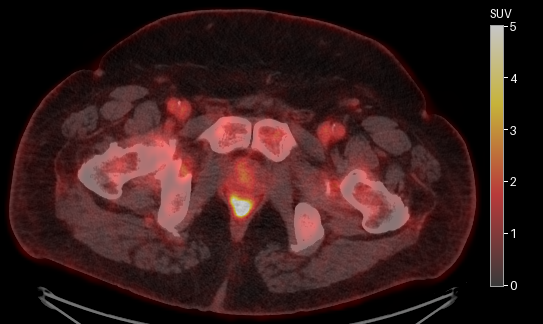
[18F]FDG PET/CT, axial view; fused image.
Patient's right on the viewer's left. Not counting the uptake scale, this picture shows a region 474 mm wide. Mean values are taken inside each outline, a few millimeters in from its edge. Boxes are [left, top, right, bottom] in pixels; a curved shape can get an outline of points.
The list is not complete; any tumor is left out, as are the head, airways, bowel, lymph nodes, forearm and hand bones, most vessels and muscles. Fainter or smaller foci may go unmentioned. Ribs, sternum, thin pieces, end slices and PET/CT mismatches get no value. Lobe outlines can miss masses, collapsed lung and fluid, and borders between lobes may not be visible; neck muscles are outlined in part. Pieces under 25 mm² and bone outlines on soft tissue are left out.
Pelvic level.
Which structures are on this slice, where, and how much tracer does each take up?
[{"structure": "left femoral artery", "location": "[331, 124, 343, 136]"}, {"structure": "right femoral artery", "location": "[168, 99, 179, 111]"}, {"structure": "left femoral vein", "location": "[317, 123, 330, 140]"}, {"structure": "right femoral vein", "location": "[177, 102, 190, 117]"}, {"structure": "left gluteus maximus", "location": "[259, 233, 411, 291]", "uptake": "SUVmean about 0.4"}, {"structure": "right gluteus maximus", "location": "[61, 191, 204, 271]", "uptake": "SUVmean about 0.5"}, {"structure": "left iliopsoas", "location": "[347, 137, 372, 170]", "uptake": "SUVmean about 0.7"}, {"structure": "right iliopsoas", "location": "[126, 102, 161, 133]", "uptake": "SUVmean about 0.5"}, {"structure": "left pubic bone", "location": "[252, 120, 294, 161]", "uptake": "SUVmean about 1.5"}, {"structure": "left ischium", "location": "[292, 203, 323, 251]", "uptake": "SUVmean about 1.1"}, {"structure": "right ischium", "location": "[158, 170, 190, 234]", "uptake": "SUVmean about 1.0"}, {"structure": "right pubic bone", "location": "[200, 117, 250, 152]", "uptake": "SUVmean about 1.4"}, {"structure": "left femur", "location": "[339, 169, 407, 232]", "uptake": "SUVmean about 0.9"}, {"structure": "right femur", "location": "[79, 139, 174, 199]", "uptake": "SUVmean about 1.0"}]
There is also increased uptake at [232, 198, 249, 215] (peak over SUV 5, where the scale ends), outside the named organs.